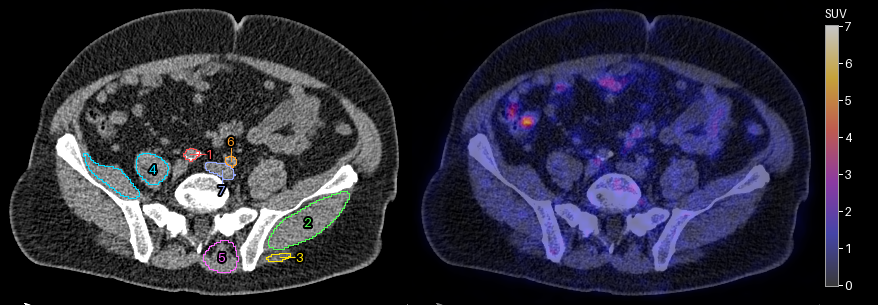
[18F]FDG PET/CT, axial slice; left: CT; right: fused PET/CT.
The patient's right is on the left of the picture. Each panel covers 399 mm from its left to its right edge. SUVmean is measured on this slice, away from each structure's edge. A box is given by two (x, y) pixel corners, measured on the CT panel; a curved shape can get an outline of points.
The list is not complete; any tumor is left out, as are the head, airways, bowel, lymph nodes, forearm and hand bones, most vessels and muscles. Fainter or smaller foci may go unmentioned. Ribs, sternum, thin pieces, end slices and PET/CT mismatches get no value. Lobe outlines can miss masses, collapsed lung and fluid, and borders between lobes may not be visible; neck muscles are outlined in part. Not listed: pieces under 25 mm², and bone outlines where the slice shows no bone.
Pelvis.
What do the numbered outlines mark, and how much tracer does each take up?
1: right iliac artery
2: left gluteus medius, mean SUV 0.7
3: left gluteus maximus
4: right psoas and iliacus, mean SUV 0.8
5: left paraspinal muscles, mean SUV 0.7
6: left common iliac artery
7: left iliac vein, mean SUV 1.0
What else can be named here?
Right iliac vein: (173, 159)-(187, 175)
Right paraspinal muscles: (154, 237)-(192, 267); mean SUV 0.7
Right gluteus maximus: (92, 234)-(127, 255); mean SUV 0.7
Right gluteus medius: (56, 162)-(128, 236); mean SUV 0.9
Left iliopsoas muscle: (248, 159)-(336, 207); mean SUV 1.0
Left iliac bone: outline (343, 165) (352, 166) (355, 181) (338, 192) (306, 199) (280, 216) (262, 242) (255, 267) (243, 270) (240, 246) (248, 238) (260, 211) (263, 208) (276, 211) (290, 208) (329, 182); mean SUV 1.1
Right iliac bone: outline (66, 133) (75, 137) (89, 173) (123, 200) (138, 200) (152, 243) (147, 262) (136, 258) (129, 239) (131, 230) (122, 208) (57, 152) (57, 142); mean SUV 1.2
Sacrum: (143, 203)-(185, 235) and (211, 208)-(256, 233) and (196, 242)-(203, 252); mean SUV 1.1
Vertebra: (176, 174)-(228, 207) and (220, 227)-(233, 235); mean SUV 1.6
Further areas of uptake in the abdomen or pelvis: (111, 119)-(118, 124); SUV up to 5.1 here.